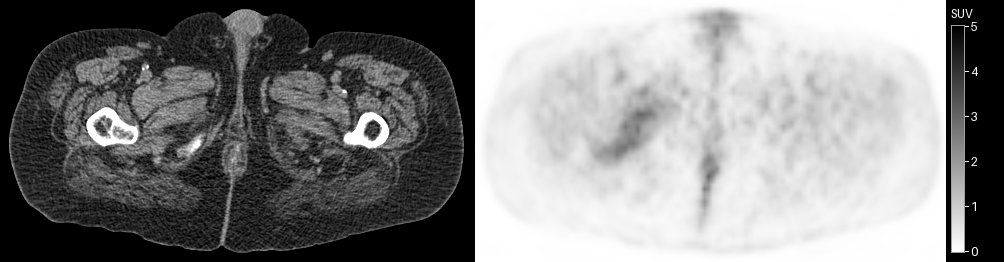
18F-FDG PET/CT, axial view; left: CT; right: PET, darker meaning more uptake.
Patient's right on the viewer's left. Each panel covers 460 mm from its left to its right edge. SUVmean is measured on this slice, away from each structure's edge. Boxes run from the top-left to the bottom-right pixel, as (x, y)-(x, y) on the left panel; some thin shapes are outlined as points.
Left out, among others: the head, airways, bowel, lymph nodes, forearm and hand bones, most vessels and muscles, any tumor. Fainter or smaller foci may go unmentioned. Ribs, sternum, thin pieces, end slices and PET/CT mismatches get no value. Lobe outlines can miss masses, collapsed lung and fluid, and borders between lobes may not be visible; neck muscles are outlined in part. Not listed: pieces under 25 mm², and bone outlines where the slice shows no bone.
Pelvic level.
Left gluteus maximus, (270, 165)-(393, 216), SUVmean about 0.5. The right gluteus maximus is at (73, 157)-(197, 207), SUVmean about 0.5. Right ischium at (186, 134)-(200, 155). The left femur is at (344, 112)-(388, 147), SUVmean about 0.8. Right femur, (87, 107)-(137, 145), SUVmean about 0.9.